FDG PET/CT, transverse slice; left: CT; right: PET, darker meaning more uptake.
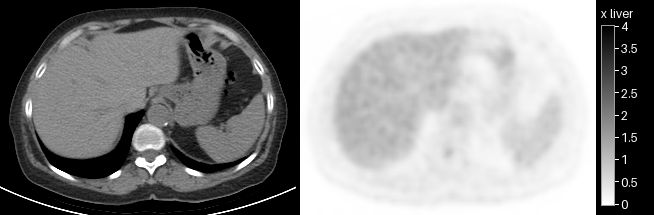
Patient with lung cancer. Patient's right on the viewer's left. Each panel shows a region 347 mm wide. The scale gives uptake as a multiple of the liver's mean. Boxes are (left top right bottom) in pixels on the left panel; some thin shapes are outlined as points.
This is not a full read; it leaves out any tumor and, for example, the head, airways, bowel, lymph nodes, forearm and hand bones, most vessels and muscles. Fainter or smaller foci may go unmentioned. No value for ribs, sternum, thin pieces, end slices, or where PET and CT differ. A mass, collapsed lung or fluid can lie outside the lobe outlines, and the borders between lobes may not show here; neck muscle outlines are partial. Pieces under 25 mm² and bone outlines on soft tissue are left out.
Level of the lung bases and upper abdomen.
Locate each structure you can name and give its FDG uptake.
| Structure | Location | Uptake |
|---|---|---|
| liver | (33 28 185 157) | mean uptake on this slice 1.0 times the whole liver's mean |
| lower lobe of the left lung | outline 172,148 185,157 206,165 225,165 238,161 221,169 202,171 186,165 173,152 | - |
| lower lobe of the right lung | outline 141,112 131,133 123,161 110,174 89,178 67,173 53,165 45,155 42,144 49,153 54,154 51,159 65,167 75,167 87,159 106,156 124,139 128,119 | about 0.3 x liver |
| spleen | (195 94 263 161) | about 0.7 x liver |
| stomach with its contents | (159 31 225 125) | about 0.6 x liver |
| aorta | (147 104 169 125) | about 0.7 x liver |
| IVC | (121 101 135 110) | - |
| left paraspinal muscles | (156 166 204 189) | about 0.3 x liver |
| right paraspinal muscles | (104 169 146 192) | about 0.3 x liver |
| vertebrae (parts of two levels) | (138 125 159 131) and (141 143 162 149) and (158 156 164 158) and (136 157 143 161) and (136 159 165 173) | - |
| right ribs | (36 63 45 77) and (26 100 30 116) and (49 166 74 180) and (110 170 121 178) | - |
| left ribs | (254 60 263 74) and (267 94 272 110) and (237 153 256 169) and (184 168 202 175) | - |